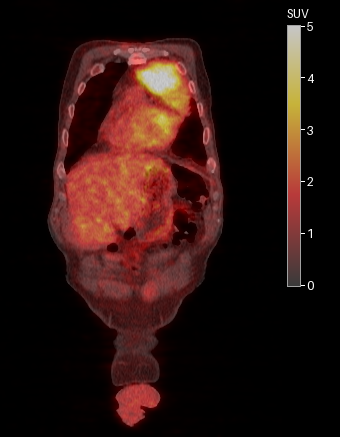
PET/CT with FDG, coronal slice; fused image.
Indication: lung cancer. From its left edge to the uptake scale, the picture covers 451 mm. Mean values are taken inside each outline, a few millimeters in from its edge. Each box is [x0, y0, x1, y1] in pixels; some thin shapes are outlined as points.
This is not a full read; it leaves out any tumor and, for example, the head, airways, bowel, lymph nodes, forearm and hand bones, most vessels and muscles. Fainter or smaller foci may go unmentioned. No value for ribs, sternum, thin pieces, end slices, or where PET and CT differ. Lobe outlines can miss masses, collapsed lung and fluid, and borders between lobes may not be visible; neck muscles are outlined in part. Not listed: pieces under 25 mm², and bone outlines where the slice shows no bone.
The plane lies in the front part of the trunk.
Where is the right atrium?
At [101, 113, 110, 128].
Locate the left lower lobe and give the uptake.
At [172, 111, 204, 164]; SUVmean 0.4.
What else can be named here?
Liver: [62, 152, 160, 250]; SUVmean 2.0
Sternum: [128, 47, 146, 65]
Right ribs: [78, 83, 84, 93] and [68, 105, 73, 117] and [62, 129, 67, 143] and [57, 161, 63, 175]
Stomach: [123, 161, 176, 241]; SUVmean 1.6
Right upper lobe: [74, 64, 124, 112]; SUVmean 0.4
Left upper lobe: [190, 101, 195, 110]
Right ventricle: [109, 86, 153, 151]; SUVmean 1.9
Left ventricle: [149, 114, 172, 145]; SUVmean 2.9
Myocardium: [140, 107, 178, 149]; SUVmean 2.4
Left ribs: [176, 62, 185, 74] and [189, 83, 194, 91] and [197, 103, 202, 115] and [203, 129, 208, 143] and [208, 158, 214, 164]
Right middle lobe: [67, 103, 108, 153]; SUVmean 0.4
Right lower lobe: [64, 152, 80, 172]
Increased uptake in the chest, left of the midline covers [136, 62, 186, 108] (peak above SUV 5, the top of the scale).